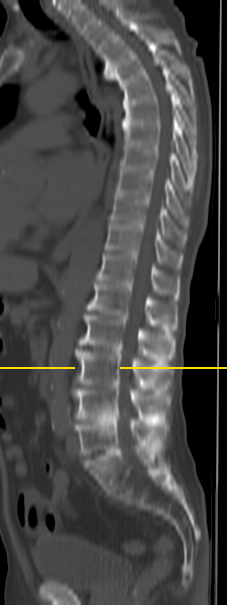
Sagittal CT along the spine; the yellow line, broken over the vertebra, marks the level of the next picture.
The line runs through the body of L3.
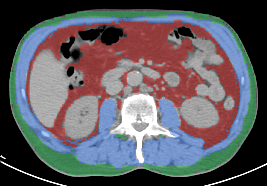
Axial CT, soft-tissue window, with three tissues tinted.
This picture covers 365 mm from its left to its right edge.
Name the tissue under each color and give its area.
Blue: skeletal muscle, 167 cm²
Red: visceral fat, 173 cm²
Green: subcutaneous fat, 90 cm²